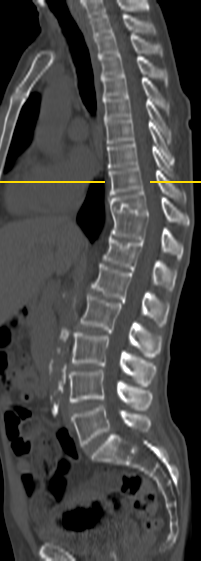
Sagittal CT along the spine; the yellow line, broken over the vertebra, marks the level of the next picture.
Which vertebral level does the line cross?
Level: T9.
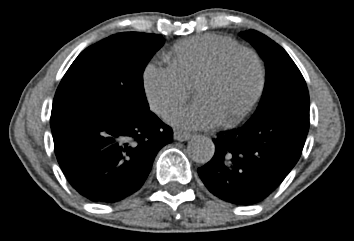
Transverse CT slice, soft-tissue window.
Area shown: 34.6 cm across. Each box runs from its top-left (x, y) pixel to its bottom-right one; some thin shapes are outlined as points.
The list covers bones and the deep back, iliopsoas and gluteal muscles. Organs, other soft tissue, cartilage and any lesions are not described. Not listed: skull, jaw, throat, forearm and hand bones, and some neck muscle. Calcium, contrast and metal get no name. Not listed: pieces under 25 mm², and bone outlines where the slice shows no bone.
[{"structure": "T9 vertebra", "location": "(158, 149) to (190, 183) and (148, 191) to (194, 208)"}, {"structure": "left 5th rib", "location": "(285, 46) to (309, 82)"}, {"structure": "left 6th rib", "location": "(310, 104) to (317, 125)"}, {"structure": "left 7th rib", "location": "(302, 137) to (312, 157)"}, {"structure": "left 8th rib", "location": "(275, 171) to (294, 197)"}, {"structure": "left 9th rib", "location": "(233, 206) to (260, 214)"}, {"structure": "right 5th rib", "location": "(56, 43) to (84, 79)"}, {"structure": "right 6th rib", "location": "(42, 100) to (50, 120)"}, {"structure": "right 7th rib", "location": "(45, 132) to (53, 156)"}, {"structure": "right 8th rib", "location": "(53, 166) to (69, 193)"}, {"structure": "right 9th rib", "location": "(85, 205) to (112, 213)"}, {"structure": "sternum", "location": "(170, 21) to (196, 34)"}, {"structure": "left deep back muscles", "location": "(181, 203) to (226, 222)"}, {"structure": "right deep back muscles", "location": "(125, 203) to (170, 222)"}]